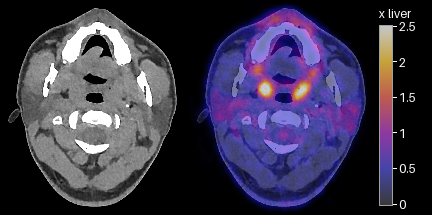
PET/CT with FDG, transverse slice; left: CT; right: fused PET/CT.
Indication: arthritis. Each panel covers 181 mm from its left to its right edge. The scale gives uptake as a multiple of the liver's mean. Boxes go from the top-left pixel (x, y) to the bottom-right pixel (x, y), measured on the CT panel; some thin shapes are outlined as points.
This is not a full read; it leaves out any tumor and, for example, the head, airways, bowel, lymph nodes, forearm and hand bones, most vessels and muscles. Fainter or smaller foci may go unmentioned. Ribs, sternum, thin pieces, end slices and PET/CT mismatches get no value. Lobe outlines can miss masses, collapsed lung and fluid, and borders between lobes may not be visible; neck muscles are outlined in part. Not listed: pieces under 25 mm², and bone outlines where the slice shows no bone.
Level of the upper cervical spine.
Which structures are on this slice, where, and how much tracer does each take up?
Anatomy and uptake:
- Cervical vertebrae (parts of two levels): (78, 111) to (114, 128) and (69, 114) to (73, 125)
Focal uptake at the level of the upper neck, right of the midline, in front of the spine, at (69, 79) to (84, 97): peak above 2.5 times the liver's mean, the top of the scale. There is a focus of increased uptake at the level of the upper neck, left of the midline, in front of the spine (peak above 2.5 times the liver's mean, the top of the scale), at (104, 81) to (121, 100). A focus of increased uptake lies at the level of the upper neck, over 4 cm in front of the spine, at (65, 67) to (72, 73); peak uptake 1.6 times the liver's mean.